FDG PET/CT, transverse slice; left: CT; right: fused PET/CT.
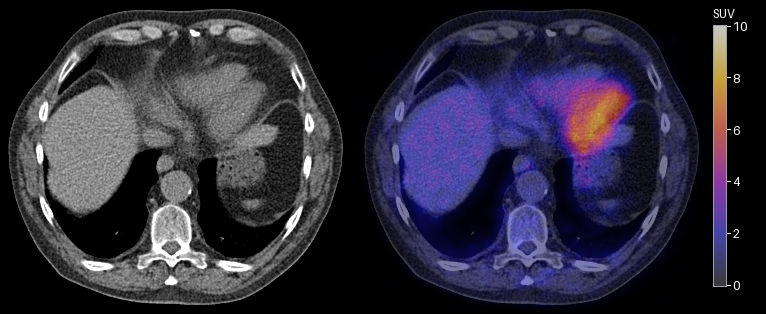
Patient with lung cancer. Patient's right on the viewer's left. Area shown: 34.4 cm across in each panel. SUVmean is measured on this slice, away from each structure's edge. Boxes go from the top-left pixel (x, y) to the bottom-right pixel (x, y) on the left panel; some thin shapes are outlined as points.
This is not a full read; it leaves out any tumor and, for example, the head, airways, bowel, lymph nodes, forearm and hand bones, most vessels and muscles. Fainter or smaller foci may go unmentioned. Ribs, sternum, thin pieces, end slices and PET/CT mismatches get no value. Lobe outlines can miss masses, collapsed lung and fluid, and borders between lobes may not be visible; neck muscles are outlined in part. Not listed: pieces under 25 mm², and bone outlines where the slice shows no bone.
Level of the lung bases and upper abdomen.
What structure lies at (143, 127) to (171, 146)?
Inferior vena cava, SUVmean 1.6, below the liver.
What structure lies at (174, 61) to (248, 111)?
Right ventricle, SUVmean 2.6, above the liver.
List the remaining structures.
Right atrium: (146, 98) to (177, 125); SUVmean 2.1, similar to the liver
Left deep back muscles: (178, 266) to (230, 291); SUVmean 1.2
Stomach: (218, 147) to (264, 185); SUVmean 1.7, below the liver
Right deep back muscles: (108, 264) to (165, 286); SUVmean 1.1
Right lower lobe: (46, 150) to (159, 257); SUVmean 0.5, well below the liver
Myocardium: (206, 79) to (267, 142); SUVmean 5.8, well above the liver
Right ribs: (58, 59) to (74, 82) and (40, 102) to (47, 122) and (37, 144) to (42, 163) and (40, 198) to (53, 225) and (82, 261) to (113, 270)
Spleen: (245, 201) to (259, 206)
Left ribs: (292, 66) to (305, 91) and (305, 114) to (313, 132) and (303, 156) to (310, 178) and (283, 207) to (301, 239) and (217, 261) to (250, 271)
Left lower lobe: outline (208, 159) (214, 159) (216, 164) (214, 188) (217, 200) (229, 218) (245, 226) (259, 227) (273, 224) (287, 215) (274, 239) (256, 254) (229, 257) (206, 242) (205, 232) (198, 222) (201, 211) (198, 167); SUVmean 0.6, well below the liver
Liver: (44, 86) to (137, 209) and (253, 126) to (274, 145); SUVmean 2.2
Vertebrae (parts of two levels): (137, 206) to (205, 268) and (166, 275) to (176, 283); SUVmean 1.5
Right middle lobe: (61, 52) to (96, 89)
Aorta: (160, 170) to (191, 202); SUVmean 1.4, below the liver